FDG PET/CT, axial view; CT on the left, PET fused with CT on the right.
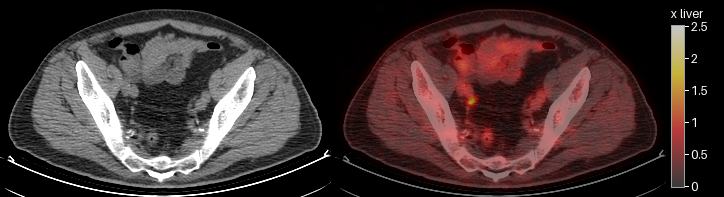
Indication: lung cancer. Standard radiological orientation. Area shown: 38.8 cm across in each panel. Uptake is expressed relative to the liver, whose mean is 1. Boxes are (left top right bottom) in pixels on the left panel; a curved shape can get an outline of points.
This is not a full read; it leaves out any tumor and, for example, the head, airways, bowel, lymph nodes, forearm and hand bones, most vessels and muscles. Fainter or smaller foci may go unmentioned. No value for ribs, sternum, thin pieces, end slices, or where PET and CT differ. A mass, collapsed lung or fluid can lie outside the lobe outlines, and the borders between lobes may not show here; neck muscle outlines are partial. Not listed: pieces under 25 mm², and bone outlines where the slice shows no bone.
Pelvis.
Anatomy and uptake:
- Left iliac artery: (202 92 209 101)
- Right iliac artery: (122 77 129 94)
- Left iliac vein: (195 98 206 110)
- Right iliac vein: (128 86 137 97)
- Left gluteus maximus: outline 276,133 287,134 277,149 234,161 208,174 200,174 203,168 231,150; mean uptake 0.3 times the liver's
- Right gluteus maximus: outline 40,127 94,146 116,159 125,173 116,173 94,161 54,147 42,136; mean uptake 0.3 times the liver's
- Left gluteus medius: (231 71 296 143); mean uptake 0.3 times the liver's
- Right gluteus medius: (35 65 96 138); mean uptake 0.4 times the liver's
- Left gluteus minimus: outline 263,68 272,71 267,94 256,110 240,122 240,115 254,96 258,72; mean uptake 0.3 times the liver's
- Right gluteus minimus: (62 59 91 122); mean uptake 0.4 times the liver's
- Left iliopsoas: (208 51 254 98); mean uptake 0.3 times the liver's
- Right iliopsoas: (78 46 120 96); mean uptake 0.3 times the liver's
- Left ilium: outline 250,67 254,70 255,77 249,101 214,150 202,159 200,150 209,134 215,107; mean uptake 0.5 times the liver's
- Right ilium: (76 61 123 153); mean uptake 0.6 times the liver's
- Sacrum: (122 147 201 180); mean uptake 0.4 times the liver's